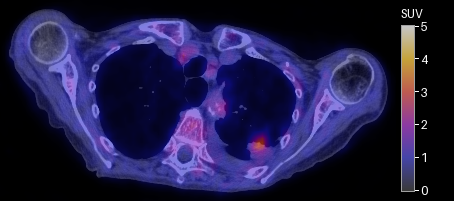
18F-FDG PET/CT, axial view; fused image.
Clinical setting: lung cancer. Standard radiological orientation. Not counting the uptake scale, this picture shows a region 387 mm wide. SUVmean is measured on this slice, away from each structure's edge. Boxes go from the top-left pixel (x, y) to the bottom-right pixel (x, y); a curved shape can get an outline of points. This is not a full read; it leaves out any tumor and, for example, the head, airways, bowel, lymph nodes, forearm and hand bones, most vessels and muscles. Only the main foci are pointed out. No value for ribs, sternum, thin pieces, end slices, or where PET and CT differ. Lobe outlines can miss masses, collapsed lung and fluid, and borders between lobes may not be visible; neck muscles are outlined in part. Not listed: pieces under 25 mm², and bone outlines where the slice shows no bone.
The slice passes through the chest.
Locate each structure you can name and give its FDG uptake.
The left upper lobe is at (216, 55) to (295, 158), SUVmean 0.5. Right upper lobe (96, 43) to (187, 157): SUVmean 0.4. The aorta is at (211, 94) to (222, 116). The left deep back muscles are at (186, 172) to (212, 185), SUVmean 1.1. Right deep back muscles (151, 166) to (176, 182): SUVmean 0.9. Left clavicle, (218, 29) to (253, 49), SUVmean 1.2. Right clavicle (138, 21) to (184, 44): SUVmean 1.3. The left humerus is at (329, 55) to (373, 104), SUVmean 0.4. The right humerus is at (28, 21) to (68, 65), SUVmean 0.4. Left scapula, outline (327, 88) (344, 108) (333, 110) (308, 142) (262, 182) (262, 176) (291, 156) (309, 137) (315, 108), SUVmean 1.3. The right scapula is at outline (67, 53) (77, 70) (77, 111) (109, 166) (102, 161) (82, 128) (62, 86) (61, 75) (48, 68), SUVmean 1.2. Vertebrae (parts of two levels), (174, 112) to (202, 144) and outline (177, 143) (184, 143) (176, 151) (176, 161) (180, 165) (193, 159) (192, 145) (198, 149) (199, 162) (212, 169) (212, 173) (191, 170) (180, 176) (175, 168) (165, 164) (163, 160) (173, 153), SUVmean 1.9. Right ribs: (132, 37) to (155, 44) and (106, 46) to (119, 54) and (92, 65) to (98, 71) and (89, 82) to (95, 90) and (92, 105) to (98, 116) and (100, 135) to (115, 154) and (165, 138) to (173, 149). The left ribs are at (246, 48) to (267, 59) and (283, 69) to (293, 81) and (296, 89) to (301, 96) and (293, 109) to (298, 122) and (282, 134) to (288, 147) and (200, 145) to (211, 161) and (246, 166) to (267, 178).
There is a focus of increased uptake in the chest, left of the midline, next to the left upper lobe (peak SUV 3.1 in this picture), at (255, 138) to (263, 148).